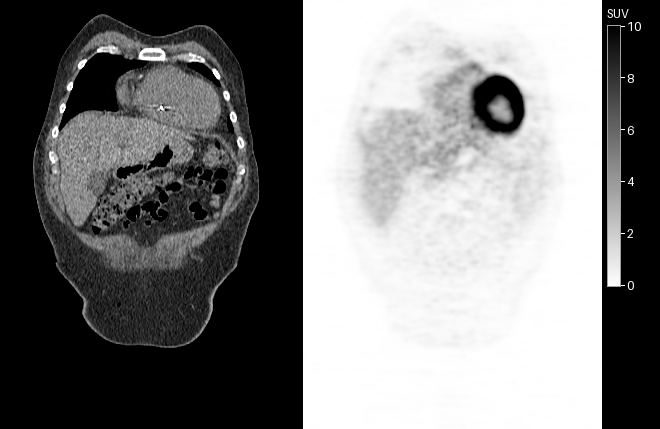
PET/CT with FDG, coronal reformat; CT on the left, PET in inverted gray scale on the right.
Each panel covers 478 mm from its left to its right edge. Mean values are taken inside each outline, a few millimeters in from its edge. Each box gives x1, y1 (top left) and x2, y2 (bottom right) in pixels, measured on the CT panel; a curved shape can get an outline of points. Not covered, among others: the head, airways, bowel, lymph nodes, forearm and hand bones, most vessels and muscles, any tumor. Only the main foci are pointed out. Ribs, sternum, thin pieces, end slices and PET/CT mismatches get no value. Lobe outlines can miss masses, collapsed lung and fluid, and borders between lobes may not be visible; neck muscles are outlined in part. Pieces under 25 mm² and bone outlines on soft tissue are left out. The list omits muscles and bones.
The plane lies in the front part of the trunk.
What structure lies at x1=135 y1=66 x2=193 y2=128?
Right ventricle, SUVmean 4.4, above the liver.
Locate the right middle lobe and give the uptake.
At x1=62 y1=67 x2=127 y2=123; SUVmean 0.4, well below the liver.
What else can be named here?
Gallbladder: x1=87 y1=169 x2=109 y2=194; SUVmean 2.1, below the liver
Liver: x1=57 y1=112 x2=188 y2=226; SUVmean 2.6
Right upper lobe: x1=81 y1=54 x2=144 y2=72; SUVmean 0.5, well below the liver
Stomach: x1=113 y1=141 x2=192 y2=179; SUVmean 1.9, below the liver
Myocardium: x1=177 y1=81 x2=221 y2=128; above SUV 10, the top of the scale
Left ventricle: x1=189 y1=90 x2=214 y2=123; SUVmean 5.9, well above the liver
Left upper lobe: outline 189,64 202,64 205,66 219,82 219,85 201,74 198,70 189,66 and x1=227 y1=118 x2=231 y2=130
Right atrium: x1=117 y1=86 x2=127 y2=102